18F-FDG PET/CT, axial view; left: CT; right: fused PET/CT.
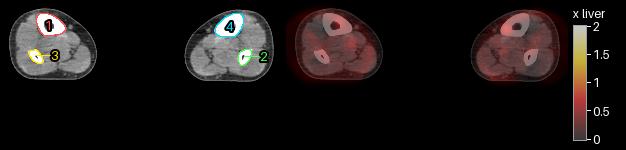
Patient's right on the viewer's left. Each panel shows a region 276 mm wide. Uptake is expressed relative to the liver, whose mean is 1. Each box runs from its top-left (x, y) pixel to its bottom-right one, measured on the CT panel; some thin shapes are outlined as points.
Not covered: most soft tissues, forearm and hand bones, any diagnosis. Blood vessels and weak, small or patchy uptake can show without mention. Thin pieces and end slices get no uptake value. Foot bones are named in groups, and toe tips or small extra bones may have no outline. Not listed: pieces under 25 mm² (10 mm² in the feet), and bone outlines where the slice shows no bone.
Lower legs.
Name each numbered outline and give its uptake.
1: right tibia, mean uptake 0.3 times the liver's
2: left fibula
3: right fibula
4: left tibia, mean uptake 0.2 times the liver's